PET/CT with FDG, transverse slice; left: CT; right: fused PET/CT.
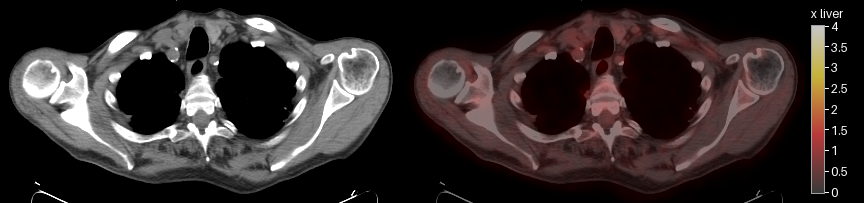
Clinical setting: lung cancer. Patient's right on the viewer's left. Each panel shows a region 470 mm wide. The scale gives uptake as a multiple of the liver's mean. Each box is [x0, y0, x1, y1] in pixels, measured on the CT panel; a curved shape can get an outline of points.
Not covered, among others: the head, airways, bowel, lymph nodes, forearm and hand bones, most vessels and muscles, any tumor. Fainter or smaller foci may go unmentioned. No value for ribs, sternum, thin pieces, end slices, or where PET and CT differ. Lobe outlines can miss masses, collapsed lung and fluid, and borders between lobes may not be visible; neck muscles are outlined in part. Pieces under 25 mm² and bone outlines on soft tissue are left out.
The slice passes through the thoracic inlet.
The upper lobe of the left lung is at [217, 43, 294, 137], about 0.1 x liver. Upper lobe of the right lung [118, 56, 184, 133]: about 0.1 x liver. Left lobe of the thyroid at [204, 20, 221, 42]. Right lobe of the thyroid at [177, 21, 195, 40]. The left paraspinal muscles are at [210, 137, 238, 160], about 0.3 x liver. The right paraspinal muscles are at [170, 137, 200, 160], about 0.3 x liver. The left clavicle is at [249, 19, 276, 32]. Right clavicle: [108, 34, 132, 54]. The left humerus is at [338, 48, 378, 94], about 0.2 x liver. Right humerus, [23, 60, 60, 98], about 0.1 x liver. The left scapula is at outline 334,80 352,94 353,98 327,117 313,140 298,152 297,157 272,169 272,165 283,155 286,156 290,150 304,144 314,134 320,124 325,100 and [321, 55, 333, 64], about 0.4 x liver. The right scapula is at outline 70,65 80,68 85,74 88,89 86,101 95,131 125,154 131,167 118,152 65,121 60,113 69,106 66,103 50,101 51,94 60,82 66,83 73,77, about 0.3 x liver. Vertebrae (parts of three levels) [186, 79, 215, 99] and [186, 102, 213, 115] and [203, 121, 232, 139] and [188, 127, 206, 147] and [171, 130, 188, 141]: about 0.6 x liver. Right ribs: [140, 53, 150, 59] and [110, 74, 120, 82] and [106, 92, 115, 108] and [181, 101, 184, 109] and outline 177,123 180,125 169,135 143,142 127,138 114,126 116,124 148,137. The left ribs are at [252, 41, 263, 47] and [287, 63, 297, 70] and [296, 77, 304, 90] and [215, 98, 220, 106] and [290, 100, 304, 123] and [225, 122, 236, 131].